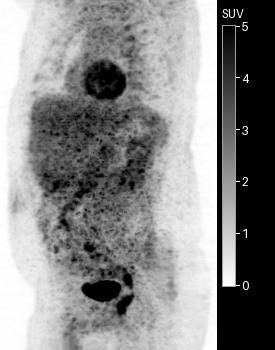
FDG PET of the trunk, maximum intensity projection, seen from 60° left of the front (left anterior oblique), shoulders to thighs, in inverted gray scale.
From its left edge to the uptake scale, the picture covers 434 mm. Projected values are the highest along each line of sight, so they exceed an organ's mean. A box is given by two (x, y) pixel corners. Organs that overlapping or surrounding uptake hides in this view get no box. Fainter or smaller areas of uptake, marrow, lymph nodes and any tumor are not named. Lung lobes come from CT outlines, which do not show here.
Visible uptake, head to foot:
- Heart: (62, 49)-(128, 106); peak above the display maximum of SUV 5
- Liver: (24, 94)-(123, 201); around SUV 3.3 as projected
- Spleen: (123, 101)-(170, 153); around SUV 2.7 as projected
- Left kidney: (105, 130)-(162, 201); peak above the display maximum of SUV 5
- Right kidney: (66, 134)-(120, 209); peak above the display maximum of SUV 5
- Bladder: (79, 278)-(123, 303); peak above the display maximum of SUV 5
Focal uptake over the liver, at (49, 179)-(67, 192): peak above the display maximum of SUV 5.
Further increased uptake at (115, 293)-(134, 317), (116, 265)-(133, 288), (83, 241)-(96, 252), (59, 217)-(70, 231), (89, 251)-(103, 259) and (110, 265)-(117, 278) (highest among them: peak above the display maximum of SUV 5) lies outside the named organs, though on this projection it may overlap them.